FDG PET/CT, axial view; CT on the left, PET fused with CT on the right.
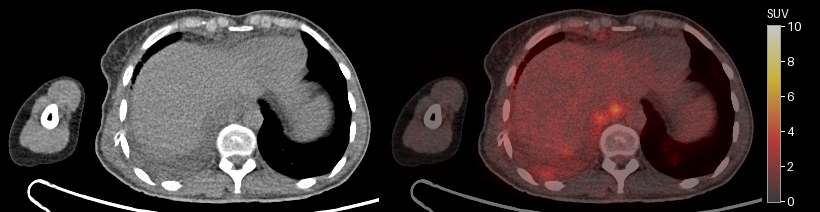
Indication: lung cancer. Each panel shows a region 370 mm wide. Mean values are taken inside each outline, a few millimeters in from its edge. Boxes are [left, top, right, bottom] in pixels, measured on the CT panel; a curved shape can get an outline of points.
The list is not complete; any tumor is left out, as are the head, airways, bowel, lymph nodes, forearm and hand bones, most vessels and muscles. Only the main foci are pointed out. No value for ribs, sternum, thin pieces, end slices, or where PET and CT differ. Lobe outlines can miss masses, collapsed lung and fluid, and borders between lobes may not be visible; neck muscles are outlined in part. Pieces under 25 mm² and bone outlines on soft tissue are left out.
Lower chest and upper abdomen.
On this slice:
Liver: [133, 42, 282, 152]; mean SUV 1.7
Lower lobe of the left lung: [257, 64, 350, 177]; mean SUV 0.6
Lower lobe of the right lung: [134, 62, 141, 74]
Middle lobe of the right lung: outline 174,33 181,35 176,40 165,44 143,61 143,55 151,45 155,44 159,39
Upper lobe of the left lung: [303, 33, 336, 69]
Spleen: [300, 102, 322, 135]
Stomach with its contents: [288, 93, 312, 129]
Heart muscle: [279, 41, 307, 71]
Left ventricle: [290, 47, 301, 60]
Right ventricle: [243, 36, 285, 66]; mean SUV 0.8
Aorta: [243, 109, 262, 129]; mean SUV 1.4
Left paraspinal muscles: [243, 172, 289, 192]; mean SUV 0.4
Right paraspinal muscles: [191, 172, 233, 192]; mean SUV 0.7
Right humerus: [41, 104, 58, 128]; mean SUV 0.3
Sternum: [232, 26, 250, 30]
Vertebrae (parts of two levels): [220, 126, 250, 140] and [220, 158, 230, 166] and [244, 160, 254, 166] and [220, 164, 254, 191]
Right ribs: [142, 27, 169, 48] and [123, 67, 132, 84] and [120, 101, 125, 120] and [119, 136, 128, 157] and [136, 169, 153, 185] and [163, 181, 181, 190]
Left ribs: [303, 25, 329, 49] and [340, 64, 349, 78] and [348, 93, 355, 111] and [350, 122, 355, 141] and [330, 158, 344, 177] and [297, 179, 313, 188]
There is a focus of increased uptake in the lower chest or upper abdomen, near the midline (SUV up to 5.3 here), at [228, 105, 236, 113]. There is a focus of increased uptake in the lower chest or upper abdomen, right of the midline (SUV up to 4.6 here), at [214, 116, 219, 120].